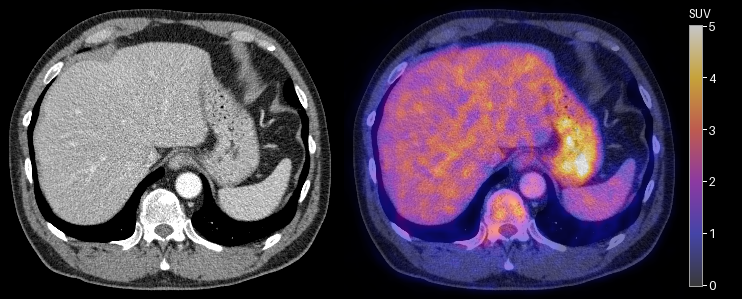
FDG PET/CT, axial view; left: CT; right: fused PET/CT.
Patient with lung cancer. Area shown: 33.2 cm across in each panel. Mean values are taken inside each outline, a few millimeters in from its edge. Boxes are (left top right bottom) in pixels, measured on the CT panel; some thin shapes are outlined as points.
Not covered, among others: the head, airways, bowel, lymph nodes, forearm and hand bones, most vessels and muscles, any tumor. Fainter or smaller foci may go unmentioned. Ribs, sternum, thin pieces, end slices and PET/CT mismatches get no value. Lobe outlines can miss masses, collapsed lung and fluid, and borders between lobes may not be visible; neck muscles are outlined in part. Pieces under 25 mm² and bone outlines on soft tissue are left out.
Lower chest and upper abdomen.
The liver is at (34 42 208 224), mean SUV 2.5. Lower lobe of the left lung outline 308,154 307,175 299,191 295,213 284,226 248,243 226,246 206,238 192,224 192,216 202,209 205,202 202,177 207,182 214,206 234,222 251,224 281,213 299,187 and (300 111 307 144): mean SUV 0.7. Lower lobe of the right lung outline 32,167 36,173 37,189 50,212 75,227 107,224 122,212 146,177 159,168 164,172 142,191 134,210 134,227 130,235 110,241 86,241 68,235 45,218 35,198 and (28 93 44 161): mean SUV 0.7. The upper lobe of the left lung is at (285 80 301 106). Spleen, (217 159 291 219), mean SUV 2.0. The stomach with its contents is at (200 65 259 186), mean SUV 4.0; in or next to it: peak above the display maximum of SUV 5. Aorta, (175 173 201 198), mean SUV 2.1. IVC at (146 150 159 166). The left paraspinal muscles are at (169 247 245 276), mean SUV 0.6. Right paraspinal muscles (82 247 159 276): mean SUV 0.8. Vertebrae (parts of two levels) (140 189 184 241) and (161 261 168 269): mean SUV 2.8. Right ribs at (45 65 62 82) and (23 111 31 124) and (25 159 31 181) and (48 222 65 239) and (116 223 142 249). Left ribs: (296 85 307 107) and (309 136 315 152) and (300 180 308 199) and outline 186,220 190,222 193,231 199,237 212,244 219,245 222,249 211,249 190,238 184,230 and (265 234 279 247).